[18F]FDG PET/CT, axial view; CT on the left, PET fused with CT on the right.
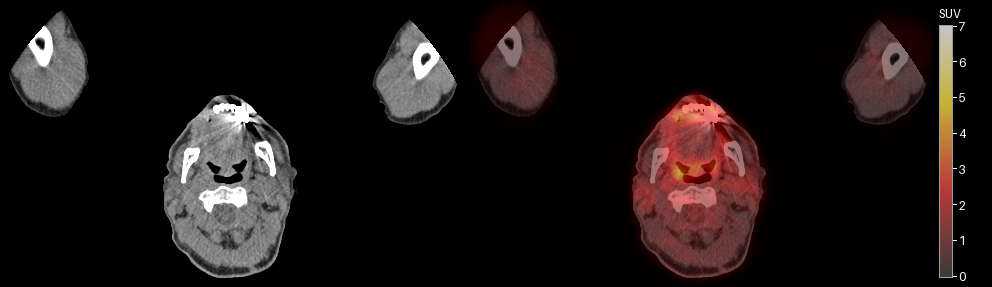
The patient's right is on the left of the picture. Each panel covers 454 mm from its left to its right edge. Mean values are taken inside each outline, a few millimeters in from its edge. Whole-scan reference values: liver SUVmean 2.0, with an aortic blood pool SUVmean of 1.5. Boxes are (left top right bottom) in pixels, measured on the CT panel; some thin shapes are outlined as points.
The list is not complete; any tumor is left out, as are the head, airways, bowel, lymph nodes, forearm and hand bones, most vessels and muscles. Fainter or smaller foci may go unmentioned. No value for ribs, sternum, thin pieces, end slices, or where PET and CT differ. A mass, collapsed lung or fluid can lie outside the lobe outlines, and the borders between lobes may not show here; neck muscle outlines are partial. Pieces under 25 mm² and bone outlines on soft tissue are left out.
Level of the upper cervical spine.
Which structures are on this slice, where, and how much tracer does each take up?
Outlined structures:
Left humerus: (413 43 438 79); SUVmean 0.4
Right humerus: (30 29 52 66); SUVmean 0.4
Cervical vertebra: (200 186 245 210); SUVmean 1.8
A focus of increased uptake lies at the level of the upper neck, near the midline, in front of the spine, at (203 157 248 180); peak SUV 4.4 in this picture. There is a focus of increased uptake at the level of the upper neck, over 4 cm in front of the spine, near the midline (peak SUV 3.6 in this picture), at (202 106 233 123). Focal uptake at the level of the upper neck, over 4 cm in front of the spine, at (225 100 249 116): peak SUV 3.3 in this picture.